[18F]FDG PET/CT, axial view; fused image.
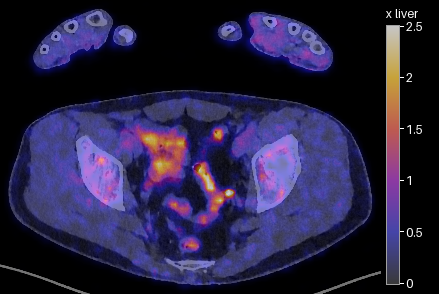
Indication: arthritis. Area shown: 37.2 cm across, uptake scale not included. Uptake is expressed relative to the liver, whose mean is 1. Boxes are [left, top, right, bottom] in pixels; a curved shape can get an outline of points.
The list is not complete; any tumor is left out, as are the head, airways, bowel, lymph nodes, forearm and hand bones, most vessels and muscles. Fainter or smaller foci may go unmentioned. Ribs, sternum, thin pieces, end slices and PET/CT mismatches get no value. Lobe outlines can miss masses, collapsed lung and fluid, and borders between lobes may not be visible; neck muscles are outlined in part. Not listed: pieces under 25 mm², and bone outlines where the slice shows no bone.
The slice passes through the pelvis.
Left external iliac artery at [247, 121, 256, 131]. Right external iliac artery: [121, 131, 129, 139]. Left external iliac or femoral vein [232, 131, 248, 156]: about 0.8 x liver. Right external iliac vein: [129, 138, 142, 156]. The left gluteus maximus is at outline 344,177 350,197 336,221 293,244 272,251 242,270 229,273 218,270 224,258 252,235 308,211 330,194, about 0.3 x liver. The right gluteus maximus is at outline 32,197 133,235 165,263 166,270 150,270 91,239 44,221 33,210, about 0.3 x liver. Left gluteus medius, [291, 123, 345, 210], about 0.4 x liver. Right gluteus medius [30, 125, 74, 208]: about 0.3 x liver. Left gluteus minimus outline 307,146 310,146 316,161 313,179 294,202 286,204 303,168 303,154: about 0.4 x liver. Right gluteus minimus, outline 66,128 71,129 74,167 94,198 92,200 73,190 58,167 57,141, about 0.5 x liver. The left iliopsoas muscle is at [249, 112, 294, 148], about 0.4 x liver. The right iliopsoas muscle is at [82, 115, 131, 159], about 0.4 x liver. Left iliac bone and acetabulum, [251, 136, 303, 213], about 0.7 x liver. Right iliac bone and acetabulum [75, 136, 124, 210]: about 0.8 x liver. The sacrum is at [170, 260, 212, 270].
There is also increased uptake at [156, 162, 166, 169] (up to 2.3 x liver), outside the named organs. Uptake is also increased at [198, 167, 213, 189] (peak above the display maximum of 2.5 x liver).